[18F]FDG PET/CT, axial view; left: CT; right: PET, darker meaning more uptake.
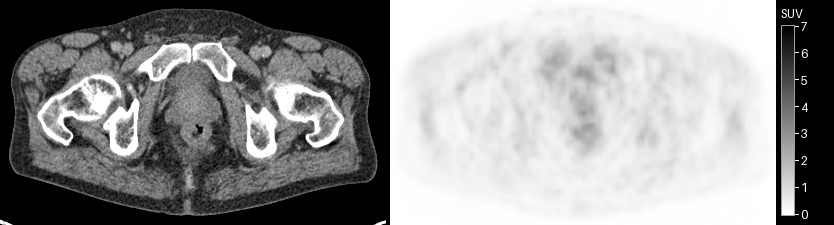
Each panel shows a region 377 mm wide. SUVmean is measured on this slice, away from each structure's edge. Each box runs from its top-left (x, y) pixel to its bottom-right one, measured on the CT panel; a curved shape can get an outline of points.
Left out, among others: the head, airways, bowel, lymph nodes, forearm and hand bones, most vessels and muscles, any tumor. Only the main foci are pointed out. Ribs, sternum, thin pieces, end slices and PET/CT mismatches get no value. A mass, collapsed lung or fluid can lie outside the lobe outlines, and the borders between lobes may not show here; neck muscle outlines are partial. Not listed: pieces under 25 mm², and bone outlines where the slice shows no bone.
The slice passes through the pelvis.
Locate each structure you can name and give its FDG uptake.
On this slice:
Urinary bladder: (168, 63) to (212, 88); peak SUV 2.8 in this picture
Left femoral artery: (262, 46) to (271, 56)
Right femoral artery: (112, 42) to (120, 51)
Left femoral vein: (250, 46) to (261, 59)
Right femoral vein: (121, 43) to (132, 55)
Left gluteus maximus: (210, 140) to (354, 198); SUVmean 0.5
Right gluteus maximus: (33, 142) to (168, 198); SUVmean 0.5
Left iliopsoas: (270, 49) to (311, 81); SUVmean 0.8
Right iliopsoas: (79, 48) to (111, 68); SUVmean 0.7
Left ischium: (245, 105) to (276, 158); SUVmean 1.0
Left pubic bone: (193, 42) to (235, 81); SUVmean 1.8
Right ischium: (104, 99) to (138, 155); SUVmean 0.8
Right pubic bone: (139, 42) to (190, 81); SUVmean 1.8
Left femur: (266, 79) to (343, 146); SUVmean 0.5
Right femur: (38, 73) to (121, 144); SUVmean 0.5